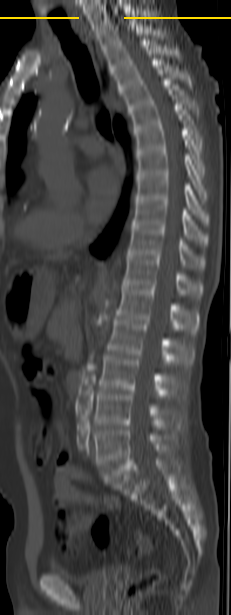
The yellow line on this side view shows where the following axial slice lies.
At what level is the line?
The line crosses the T1 vertebral body.
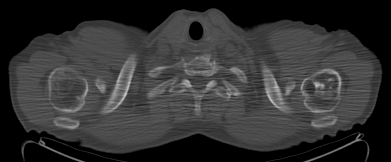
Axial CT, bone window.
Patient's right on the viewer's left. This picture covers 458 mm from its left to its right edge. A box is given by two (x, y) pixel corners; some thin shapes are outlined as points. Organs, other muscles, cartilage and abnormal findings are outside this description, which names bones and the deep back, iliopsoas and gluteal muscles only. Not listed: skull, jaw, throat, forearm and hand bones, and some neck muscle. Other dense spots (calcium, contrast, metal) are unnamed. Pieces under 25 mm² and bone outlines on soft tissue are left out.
On this slice:
T1: (184, 57)-(214, 75) and outline (207, 85) (212, 87) (201, 97) (199, 103) (200, 110) (199, 113) (196, 114) (194, 110) (195, 99) (191, 90) (185, 86) (190, 86) (193, 90) (200, 91)
Part of T2: (169, 80)-(190, 95) and (215, 87)-(229, 98) and (207, 81)-(215, 85)
Left rib 1: (229, 67)-(246, 81)
Left rib 2: (223, 81)-(240, 95)
Right rib 1: (149, 67)-(167, 77)
Right rib 2: (149, 78)-(176, 95)
Left clavicle: outline (265, 68) (294, 107) (293, 112) (288, 114) (280, 110) (270, 100) (263, 72)
Right clavicle: outline (130, 58) (134, 64) (125, 96) (112, 111) (102, 114) (99, 111) (100, 106)
Left humerus: (300, 68)-(341, 114)
Right humerus: (48, 67)-(88, 113)
Left scapula: (312, 112)-(336, 127) and (284, 85)-(292, 96)
Right scapula: (54, 114)-(78, 128) and (96, 80)-(104, 91)
Left paraspinal muscles: (203, 96)-(224, 117)
Right paraspinal muscles: (171, 94)-(191, 115)